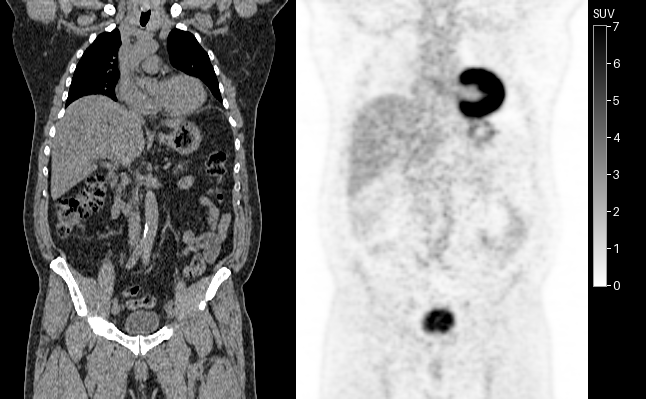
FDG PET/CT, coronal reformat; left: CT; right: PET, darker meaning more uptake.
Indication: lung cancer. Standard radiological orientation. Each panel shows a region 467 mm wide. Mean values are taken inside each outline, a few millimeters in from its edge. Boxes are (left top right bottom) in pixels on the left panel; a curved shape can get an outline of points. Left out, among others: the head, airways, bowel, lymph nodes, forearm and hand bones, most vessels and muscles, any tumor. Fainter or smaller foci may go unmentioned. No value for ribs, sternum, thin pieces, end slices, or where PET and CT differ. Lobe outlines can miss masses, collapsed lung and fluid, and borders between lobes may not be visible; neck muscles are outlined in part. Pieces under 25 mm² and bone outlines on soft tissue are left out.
The plane lies in the middle of the trunk.
| Structure | Location | Uptake |
|---|---|---|
| urinary bladder | (124 311 157 334) | peak above SUV 7, the top of the scale |
| liver | (51 96 143 199) and (166 120 180 126) | SUVmean 2.2 |
| right lower lobe | (65 103 67 106) | - |
| right middle lobe | (66 77 117 104) | SUVmean 0.7 |
| left upper lobe | outline 174,28 189,32 206,52 208,61 214,71 218,93 222,102 211,93 207,82 198,72 186,66 171,65 167,41 169,32 | SUVmean 0.6 |
| right upper lobe | (73 28 120 78) | SUVmean 0.6 |
| pancreas | (173 161 187 173) and (120 174 128 186) | SUVmean 1.3 |
| stomach | (158 122 201 153) | SUVmean 2.1 |
| left thyroid lobe | (146 4 159 29) | SUVmean 2.0 |
| right thyroid lobe | (130 4 139 25) | SUVmean 1.7 |
| myocardium | outline 176,73 186,73 201,82 203,86 205,94 203,104 200,108 187,115 167,115 157,110 155,106 156,101 171,111 184,111 196,102 199,94 196,86 191,81 180,78 168,83 160,83 165,77 | above SUV 7, the top of the scale |
| right atrium | (118 81 154 111) | SUVmean 1.7 |
| left ventricle | (153 79 198 110) | SUVmean 6.1 |
| aorta | (143 187 157 243) and (131 39 156 65) and (139 79 151 87) | SUVmean 1.8 |
| left common iliac artery | (141 244 150 265) | SUVmean 1.6 |
| left iliac artery | (167 298 172 304) | - |
| right iliac artery | (126 245 142 269) and (112 298 117 302) | SUVmean 1.7 |
| left external iliac vein | (164 303 173 316) | - |
| right external iliac vein | (110 303 119 314) | - |
| inferior vena cava | (127 195 140 244) and (129 109 142 126) and (123 155 131 164) | - |
| portal and splenic vein | (164 161 170 168) and (103 154 111 156) | - |
| pulmonary artery | (141 56 157 72) | SUVmean 1.8 |
| left gluteus medius | (223 292 234 314) | - |
| right gluteus medius | (43 283 58 323) | SUVmean 0.6 |
| left gluteus minimus | (212 285 226 316) | SUVmean 0.6 |
| right gluteus minimus | (57 275 70 316) | SUVmean 0.6 |
| left iliopsoas | (173 273 214 357) | SUVmean 0.8 |
| right iliopsoas | (70 260 114 316) and (68 337 85 361) | SUVmean 0.7 |
| left pubic bone | (140 326 173 355) | SUVmean 1.3 |
| left ilium | outline 223,266 228,268 229,274 220,281 211,299 208,299 203,310 200,310 199,303 212,286 216,272 | SUVmean 1.3 |
| right ilium, acetabulum and pubic bone | outline 57,257 64,259 64,263 83,298 87,314 104,318 124,335 137,337 138,351 136,355 114,338 106,338 101,334 96,334 86,318 77,314 68,283 65,282 61,274 54,271 49,265 51,260 | SUVmean 1.2 |
| left clavicle | (171 4 180 16) | SUVmean 0.9 |
| right clavicle | (104 4 114 14) | SUVmean 0.8 |
| right ribs | (105 24 114 31) and (89 34 95 42) and (77 51 81 57) and (69 64 75 72) and (65 77 70 85) and (63 92 67 100) and (58 109 62 117) and (49 127 53 136) and (44 146 48 153) and (43 167 47 173) and (43 189 44 194) | - |
| left ribs | (176 24 186 29) and (195 34 200 42) and (208 51 213 59) and (214 66 217 74) and (218 82 222 93) and (223 99 227 108) and (229 118 234 126) and (235 139 238 147) and (235 163 238 171) and (235 182 239 188) | - |